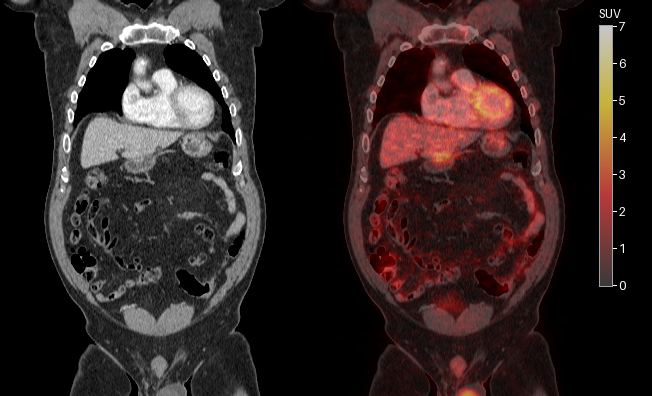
[18F]FDG PET/CT, coronal slice; CT on the left, PET fused with CT on the right.
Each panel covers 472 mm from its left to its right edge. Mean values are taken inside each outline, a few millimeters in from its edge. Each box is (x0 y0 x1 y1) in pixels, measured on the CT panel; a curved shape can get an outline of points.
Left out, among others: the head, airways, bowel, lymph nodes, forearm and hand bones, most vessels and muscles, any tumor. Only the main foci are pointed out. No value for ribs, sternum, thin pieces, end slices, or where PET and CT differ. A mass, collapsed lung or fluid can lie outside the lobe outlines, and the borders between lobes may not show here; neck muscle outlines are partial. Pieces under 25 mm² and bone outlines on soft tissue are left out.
The plane lies in the front part of the trunk.
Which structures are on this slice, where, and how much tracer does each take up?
Structures:
Liver: (80 118 181 168); mean SUV 2.0
Middle lobe of the right lung: (74 84 125 123); mean SUV 0.5
Upper lobe of the left lung: outline 169,45 170,47 171,45 184,45 200,56 218,86 224,104 228,109 234,142 229,133 222,127 223,107 220,106 213,94 191,78 180,74 177,70 173,70 166,63 164,49; mean SUV 0.4
Upper lobe of the right lung: (84 49 133 85); mean SUV 0.5
Stomach with its contents: (181 133 210 157) and (124 156 155 174); mean SUV 1.5
Heart muscle: (166 83 214 128); mean SUV 2.8
Right atrium: (120 83 154 123); mean SUV 1.6
Left ventricle: (180 90 208 123); mean SUV 2.6
Right ventricle: (143 75 177 128); mean SUV 2.0
Aorta: (133 60 144 74) and (138 84 146 87)
Pulmonary artery: (153 69 170 76); mean SUV 1.2
Sternum: (124 23 165 44)
Right ribs: (100 43 111 50) and (89 56 95 67) and (78 75 85 85) and (71 92 76 102) and (68 109 73 121) and (63 135 69 151)
Left ribs: (185 39 193 48) and (203 54 210 65) and (213 71 219 80) and (222 86 226 97) and (229 103 235 115) and (236 129 240 145) and (238 161 240 166)